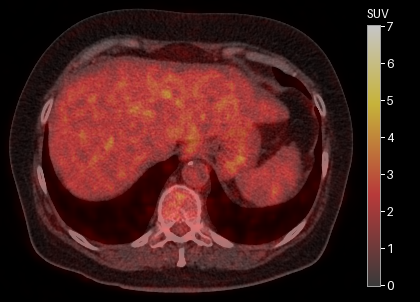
[18F]FDG PET/CT, axial slice; fused image.
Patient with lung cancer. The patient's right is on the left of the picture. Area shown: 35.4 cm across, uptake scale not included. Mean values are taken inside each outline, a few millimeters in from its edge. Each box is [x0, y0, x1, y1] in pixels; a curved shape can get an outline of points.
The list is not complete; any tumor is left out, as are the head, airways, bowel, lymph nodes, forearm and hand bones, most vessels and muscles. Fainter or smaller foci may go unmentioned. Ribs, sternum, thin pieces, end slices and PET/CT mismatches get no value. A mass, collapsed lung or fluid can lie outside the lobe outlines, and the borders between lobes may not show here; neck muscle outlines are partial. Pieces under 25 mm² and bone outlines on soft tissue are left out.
Level of the lung bases and upper abdomen.
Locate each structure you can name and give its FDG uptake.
Outlined structures:
- Liver: [47, 55, 286, 199]; SUVmean about 2.3
- Left lower lobe: outline 320,136 319,182 305,215 270,241 240,242 226,238 212,221 207,208 212,174 226,201 237,208 262,211 285,205 300,195 311,178; SUVmean about 0.7, well below the liver
- Right lower lobe: outline 44,139 52,175 73,199 86,203 108,203 120,199 150,169 172,157 176,159 176,165 163,180 153,211 137,238 125,242 97,241 61,218 44,178; SUVmean about 0.7, well below the liver
- Left upper lobe: [274, 69, 305, 91]
- Spleen: [235, 143, 302, 205]; SUVmean about 2.0, similar to the liver
- Stomach: [204, 123, 260, 178]; SUVmean about 2.4, similar to the liver
- Aorta: [181, 162, 208, 185]; SUVmean about 1.8, below the liver
- Inferior vena cava: [149, 145, 168, 159]
- Left deep back muscles: [186, 245, 249, 268]; SUVmean about 0.7
- Right deep back muscles: [112, 245, 176, 267]; SUVmean about 0.9
- Vertebrae (parts of two levels): [149, 185, 211, 247] and [178, 249, 185, 265]; SUVmean about 2.3
- Right ribs: [41, 99, 52, 122] and [37, 165, 45, 191] and [130, 225, 158, 247] and [67, 229, 96, 248]
- Left ribs: [314, 92, 325, 115] and [323, 149, 326, 176] and [277, 220, 305, 245] and [201, 223, 234, 247]